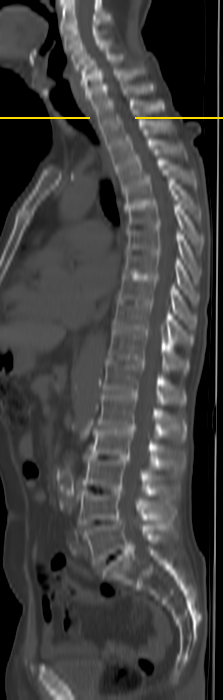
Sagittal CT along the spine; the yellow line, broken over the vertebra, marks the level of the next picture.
The line crosses the T1 vertebral body.
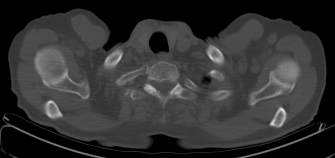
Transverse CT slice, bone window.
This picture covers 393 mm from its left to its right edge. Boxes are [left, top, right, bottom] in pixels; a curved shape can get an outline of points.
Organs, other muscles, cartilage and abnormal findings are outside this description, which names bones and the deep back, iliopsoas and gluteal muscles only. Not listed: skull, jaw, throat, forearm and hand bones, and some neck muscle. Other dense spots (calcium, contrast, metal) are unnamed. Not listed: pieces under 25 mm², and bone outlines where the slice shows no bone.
| Structure | Location |
|---|---|
| T1 | [148, 62, 178, 81] and [144, 87, 171, 105] |
| part of T2 | [170, 84, 193, 100] and [130, 90, 143, 99] and [145, 84, 155, 90] |
| left rib 1 | [208, 68, 223, 80] |
| left rib 2 | [210, 91, 229, 99] and [185, 81, 197, 90] |
| right rib 1 | [116, 70, 143, 84] |
| left clavicle | [207, 45, 223, 64] |
| right clavicle | [105, 49, 121, 68] |
| left humerus | [272, 60, 299, 84] |
| right humerus | [35, 47, 67, 83] |
| left scapula | [250, 72, 294, 104] and [270, 105, 286, 127] |
| right scapula | [45, 74, 88, 98] and [44, 100, 61, 118] |
| left paraspinal muscles | [168, 100, 194, 121] |
| right paraspinal muscles | [134, 96, 157, 118] |